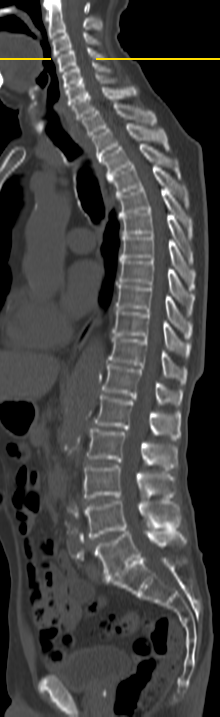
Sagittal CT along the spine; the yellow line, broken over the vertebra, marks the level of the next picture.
Level: C4.
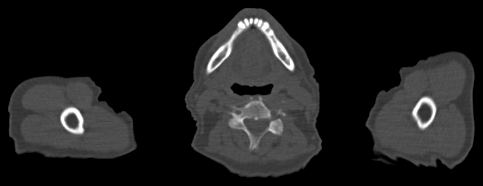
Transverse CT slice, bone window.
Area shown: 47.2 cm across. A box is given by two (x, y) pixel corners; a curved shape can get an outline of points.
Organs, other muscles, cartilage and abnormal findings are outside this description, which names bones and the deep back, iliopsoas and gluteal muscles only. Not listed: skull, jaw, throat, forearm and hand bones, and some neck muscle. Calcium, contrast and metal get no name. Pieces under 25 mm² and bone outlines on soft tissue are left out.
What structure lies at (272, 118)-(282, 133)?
Part of C5.
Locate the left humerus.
At (412, 95)-(436, 130).
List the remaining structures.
C4 vertebra: outline (258, 97) (270, 109) (270, 117) (245, 117) (242, 122) (254, 137) (259, 137) (271, 122) (277, 133) (265, 131) (256, 147) (249, 148) (248, 134) (242, 128) (229, 125) (232, 117) (229, 112) (231, 106) (242, 108) (256, 102) and (277, 109)-(285, 114)
Right humerus: (60, 106)-(84, 135)